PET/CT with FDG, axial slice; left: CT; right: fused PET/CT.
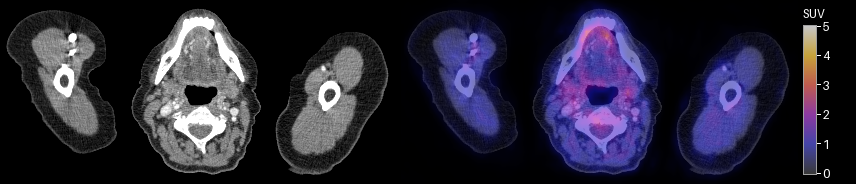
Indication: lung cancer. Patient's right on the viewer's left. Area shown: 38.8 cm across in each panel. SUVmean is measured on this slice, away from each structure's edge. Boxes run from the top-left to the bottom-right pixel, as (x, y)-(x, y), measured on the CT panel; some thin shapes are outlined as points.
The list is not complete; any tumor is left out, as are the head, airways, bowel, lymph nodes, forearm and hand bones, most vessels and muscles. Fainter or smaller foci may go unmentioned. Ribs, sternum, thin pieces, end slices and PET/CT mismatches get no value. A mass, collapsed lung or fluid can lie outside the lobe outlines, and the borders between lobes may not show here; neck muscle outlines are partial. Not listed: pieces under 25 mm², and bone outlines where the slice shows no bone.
Level of the middle cervical spine.
On this slice:
Left humerus: (318, 81)-(339, 111); SUVmean 1.0
Right humerus: (54, 64)-(73, 97); SUVmean 0.9
Cervical vertebra: (174, 107)-(225, 152); SUVmean 1.8